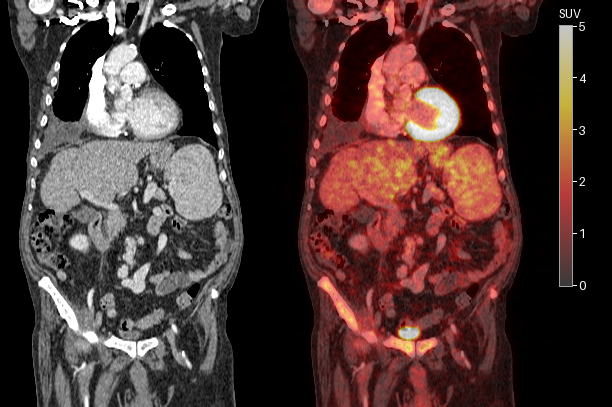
FDG PET/CT, coronal slice; CT on the left, PET fused with CT on the right.
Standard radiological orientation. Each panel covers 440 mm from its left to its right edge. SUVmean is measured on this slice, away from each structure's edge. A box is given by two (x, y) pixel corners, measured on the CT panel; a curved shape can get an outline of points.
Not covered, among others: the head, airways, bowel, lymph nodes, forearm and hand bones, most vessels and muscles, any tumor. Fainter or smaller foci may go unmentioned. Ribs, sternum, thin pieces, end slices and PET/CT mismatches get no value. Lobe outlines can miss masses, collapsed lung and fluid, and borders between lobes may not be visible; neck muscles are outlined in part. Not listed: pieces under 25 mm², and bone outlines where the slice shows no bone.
The plane lies in the middle of the trunk.
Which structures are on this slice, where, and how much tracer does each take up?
Structures:
- Bladder: (120, 332)-(139, 338); peak above the display maximum of SUV 5
- Gallbladder: (72, 208)-(88, 220)
- Right kidney: (70, 234)-(88, 250); mean SUV 1.4
- Liver: (40, 141)-(158, 213)
- Lower lobe of the left lung: (178, 111)-(215, 145)
- Middle lobe of the right lung: (52, 88)-(87, 121)
- Upper lobe of the left lung: (140, 24)-(208, 113); mean SUV 0.4
- Upper lobe of the right lung: (54, 19)-(111, 97); mean SUV 0.4
- Pancreas: (103, 210)-(123, 239) and (149, 182)-(165, 200); mean SUV 1.6
- Spleen: (166, 144)-(221, 218)
- Stomach with its contents: (149, 143)-(173, 168)
- Left lobe of the thyroid: (138, 4)-(144, 14)
- Right lobe of the thyroid: (121, 0)-(125, 10)
- Heart muscle: outline (145, 88) (163, 90) (178, 107) (179, 121) (177, 127) (162, 138) (140, 138) (135, 136) (130, 128) (131, 124) (143, 133) (158, 133) (170, 125) (170, 109) (163, 98) (156, 95) (138, 97) (141, 90); above the display maximum of SUV 5
- Left atrium: (121, 109)-(132, 121)
- Right atrium: (86, 94)-(122, 136); mean SUV 1.8
- Left ventricle: (127, 96)-(170, 132); mean SUV 3.9
- Aorta: (105, 45)-(136, 108); mean SUV 1.6
- Left external iliac or femoral artery: (171, 324)-(177, 333)
- Right iliac artery: (87, 289)-(92, 312)
- Left external iliac or femoral vein: (166, 328)-(175, 352); mean SUV 1.1
- Right iliac or femoral vein: (95, 311)-(101, 327)
- Portal or splenic vein: outline (79, 189) (89, 189) (100, 201) (118, 204) (119, 207) (118, 209) (107, 209) (102, 205) (90, 202) (80, 196) and (142, 184)-(154, 202); mean SUV 1.5
- Pulmonary artery: (119, 62)-(143, 83); mean SUV 1.7
- Right gluteus minimus: (46, 294)-(57, 325); mean SUV 0.7
- Left iliopsoas muscle: (197, 300)-(210, 329)
- Right iliopsoas muscle: (65, 298)-(92, 329) and (65, 347)-(78, 363); mean SUV 1.1
- Left pubis: (138, 338)-(156, 355); mean SUV 2.5
- Left iliac bone: (212, 291)-(215, 297)
- Right iliac bone: outline (44, 276) (49, 279) (71, 309) (75, 317) (76, 329) (70, 327) (67, 321) (60, 316) (52, 296) (40, 286) (39, 281); mean SUV 2.5
- Right pubis: (105, 336)-(135, 355); mean SUV 2.8
- Right acetabulum: (83, 332)-(96, 340)
- Left clavicle: (162, 4)-(175, 16); mean SUV 1.2
- Right clavicle: (87, 0)-(97, 7)
- Left humerus: (237, 0)-(242, 1)
- Right humerus: (29, 0)-(52, 14); mean SUV 1.6
- Right ribs: (90, 15)-(100, 20) and (73, 28)-(78, 33) and (60, 43)-(64, 52) and (55, 62)-(59, 70) and (51, 79)-(56, 85) and (46, 96)-(50, 104) and (41, 116)-(45, 127) and (35, 141)-(39, 147) and (32, 158)-(35, 166) and (32, 178)-(34, 187) and (29, 204)-(31, 209)
- Left ribs: (163, 21)-(176, 27) and (185, 34)-(191, 40) and (197, 51)-(200, 59) and (202, 68)-(206, 76) and (204, 84)-(208, 91) and (209, 101)-(212, 110) and (213, 124)-(219, 134) and (218, 148)-(222, 158) and (220, 171)-(225, 179)